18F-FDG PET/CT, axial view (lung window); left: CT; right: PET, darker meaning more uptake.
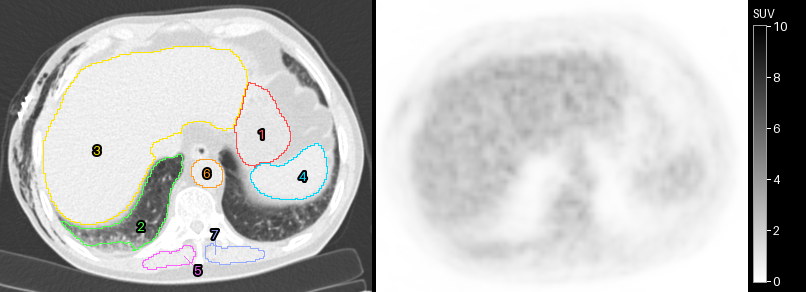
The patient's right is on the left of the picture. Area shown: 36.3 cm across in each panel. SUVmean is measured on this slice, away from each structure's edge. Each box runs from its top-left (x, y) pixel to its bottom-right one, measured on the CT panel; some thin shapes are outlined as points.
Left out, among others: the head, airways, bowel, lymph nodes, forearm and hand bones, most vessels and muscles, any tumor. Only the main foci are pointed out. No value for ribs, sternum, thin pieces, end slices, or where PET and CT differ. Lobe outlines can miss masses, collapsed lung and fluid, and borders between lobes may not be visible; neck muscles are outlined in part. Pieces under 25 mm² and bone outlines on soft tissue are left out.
Lower chest and upper abdomen.
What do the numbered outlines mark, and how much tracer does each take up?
1: stomach with its contents, mean SUV 0.8
2: lower lobe of the right lung, mean SUV 0.4
3: liver, mean SUV 2.3
4: spleen, mean SUV 1.7
5: right paraspinal muscles, mean SUV 1.0
6: aorta, mean SUV 1.6
7: left paraspinal muscles, mean SUV 1.0
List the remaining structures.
Lower lobe of the left lung: outline (334, 128) (338, 140) (338, 175) (324, 212) (306, 229) (284, 239) (257, 241) (240, 235) (223, 213) (225, 173) (219, 159) (220, 151) (229, 149) (247, 195) (257, 203) (303, 205) (315, 200) (330, 184) (336, 144) and (311, 83) to (326, 104); mean SUV 0.4
Upper lobe of the left lung: outline (284, 52) (298, 60) (316, 84) (314, 82) (308, 85) (300, 82) (299, 77) (285, 64) (282, 58)
IVC: (151, 133) to (181, 156); mean SUV 1.6
Vertebrae (parts of two levels): (167, 186) to (227, 249) and (196, 245) to (202, 262); mean SUV 2.1
Right ribs: (56, 73) to (72, 96) and (34, 131) to (41, 162) and (40, 191) to (50, 218) and outline (172, 219) (176, 227) (165, 247) (160, 247) (144, 256) (134, 256) (155, 242) (164, 233) and (65, 237) to (96, 259)
Left ribs: (297, 49) to (329, 95) and (339, 126) to (346, 159) and (331, 180) to (343, 212) and (217, 215) to (242, 244) and (284, 234) to (310, 249)